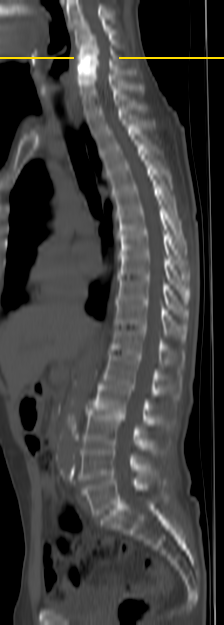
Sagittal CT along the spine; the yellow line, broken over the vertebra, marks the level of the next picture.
The line runs through the body of C5.
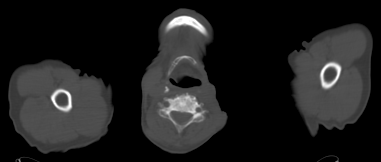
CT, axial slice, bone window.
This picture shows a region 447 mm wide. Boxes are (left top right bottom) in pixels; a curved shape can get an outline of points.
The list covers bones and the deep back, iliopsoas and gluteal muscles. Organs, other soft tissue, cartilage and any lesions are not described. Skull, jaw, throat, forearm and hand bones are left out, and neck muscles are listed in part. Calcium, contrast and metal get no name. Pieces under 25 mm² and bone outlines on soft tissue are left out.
Structures:
C5 vertebra: (158 95 206 132)
Left humerus: (320 60 341 88)
Right humerus: (51 87 71 111)
Left deep back muscles (part): (188 128 197 136)